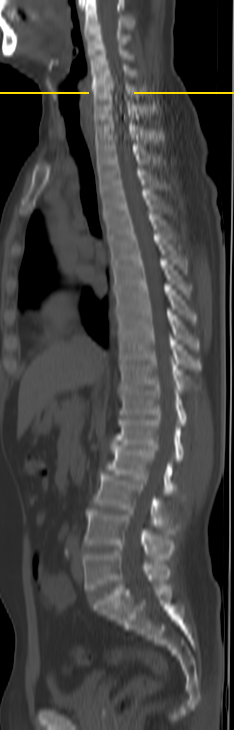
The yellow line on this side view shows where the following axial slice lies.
Level: C6.
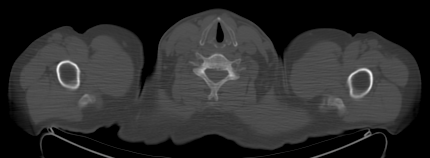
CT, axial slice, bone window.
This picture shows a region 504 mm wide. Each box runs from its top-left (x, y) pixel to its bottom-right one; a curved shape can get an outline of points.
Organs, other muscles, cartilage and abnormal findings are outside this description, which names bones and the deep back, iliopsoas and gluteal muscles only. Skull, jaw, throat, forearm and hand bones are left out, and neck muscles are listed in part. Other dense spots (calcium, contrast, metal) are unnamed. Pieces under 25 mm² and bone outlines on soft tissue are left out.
Labeled structures:
C6 vertebra: outline (196, 53) (205, 58) (221, 54) (229, 61) (240, 60) (238, 65) (243, 69) (236, 72) (236, 79) (229, 79) (220, 85) (216, 99) (208, 98) (211, 89) (193, 71) (199, 67) (190, 62) (199, 65) (203, 62) (196, 57)
Left humerus: (347, 67) to (372, 100)
Right humerus: (56, 59) to (80, 91)
Left scapula: (328, 98) to (344, 110)
Right scapula: (79, 95) to (91, 106)
Left deep back muscles (part): (221, 84) to (239, 104)
Right deep back muscles (part): (187, 84) to (201, 100)